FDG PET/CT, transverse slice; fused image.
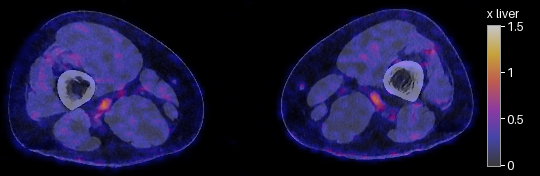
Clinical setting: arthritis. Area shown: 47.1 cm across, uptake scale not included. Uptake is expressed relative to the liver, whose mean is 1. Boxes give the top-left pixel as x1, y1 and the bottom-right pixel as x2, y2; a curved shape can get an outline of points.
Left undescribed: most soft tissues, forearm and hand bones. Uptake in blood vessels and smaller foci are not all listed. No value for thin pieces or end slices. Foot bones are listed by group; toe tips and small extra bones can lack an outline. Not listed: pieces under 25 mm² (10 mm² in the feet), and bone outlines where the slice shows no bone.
The slice passes through the thighs.
| Structure | Location | Uptake |
|---|---|---|
| left femur | x1=383 y1=59 x2=424 y2=101 | about 0.1 x liver |
| right femur | x1=56 y1=70 x2=95 y2=108 | about 0.1 x liver |